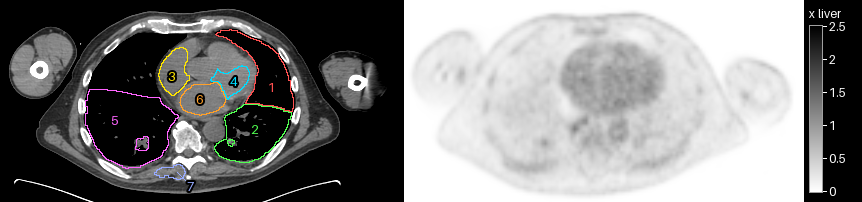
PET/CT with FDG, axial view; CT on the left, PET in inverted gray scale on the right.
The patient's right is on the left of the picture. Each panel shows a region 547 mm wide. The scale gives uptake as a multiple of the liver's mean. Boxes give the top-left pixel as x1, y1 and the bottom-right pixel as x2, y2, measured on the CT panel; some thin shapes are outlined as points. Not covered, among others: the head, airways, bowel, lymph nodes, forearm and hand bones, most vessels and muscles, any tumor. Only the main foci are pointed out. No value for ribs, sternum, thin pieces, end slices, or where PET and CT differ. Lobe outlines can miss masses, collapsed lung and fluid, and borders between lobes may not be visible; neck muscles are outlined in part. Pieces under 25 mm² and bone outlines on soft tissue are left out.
The slice passes through the chest.
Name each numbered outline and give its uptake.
1: left upper lobe, mean uptake 0.3 times the liver's
2: left lower lobe, mean uptake 0.4 times the liver's
3: right atrium, mean uptake 0.9 times the liver's
4: left ventricle, mean uptake 0.9 times the liver's
5: right lower lobe, mean uptake 0.4 times the liver's
6: left atrium, mean uptake 0.9 times the liver's
7: right deep back muscles, mean uptake 0.3 times the liver's
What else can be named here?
Right middle lobe: x1=89 y1=38 x2=174 y2=96; mean uptake 0.3 times the liver's
Right upper lobe: x1=133 y1=34 x2=184 y2=43
Myocardium: x1=218 y1=55 x2=259 y2=102; mean uptake 0.8 times the liver's
Right ventricle: x1=202 y1=40 x2=238 y2=62; mean uptake 0.8 times the liver's
Aorta: x1=203 y1=118 x2=224 y2=141 and x1=188 y1=58 x2=209 y2=78; mean uptake 0.8 times the liver's
Left deep back muscles: x1=193 y1=163 x2=224 y2=175; mean uptake 0.3 times the liver's
Left humerus: x1=348 y1=75 x2=367 y2=90; mean uptake 0.2 times the liver's
Right humerus: x1=30 y1=61 x2=48 y2=78; mean uptake 0.3 times the liver's
Sternum: x1=168 y1=21 x2=200 y2=32
Vertebra: x1=173 y1=124 x2=202 y2=151 and x1=173 y1=156 x2=204 y2=169; mean uptake 0.7 times the liver's
Right ribs: x1=105 y1=38 x2=119 y2=53 and x1=83 y1=70 x2=91 y2=86 and x1=79 y1=99 x2=84 y2=112 and x1=81 y1=127 x2=90 y2=145 and outline 97,159 110,163 129,177 122,177 121,175 105,169
Left ribs: x1=245 y1=27 x2=259 y2=37 and x1=278 y1=47 x2=288 y2=61 and x1=291 y1=77 x2=297 y2=90 and x1=291 y1=107 x2=299 y2=123 and outline 283,139 285,139 284,145 270,161 263,166 251,170 257,168